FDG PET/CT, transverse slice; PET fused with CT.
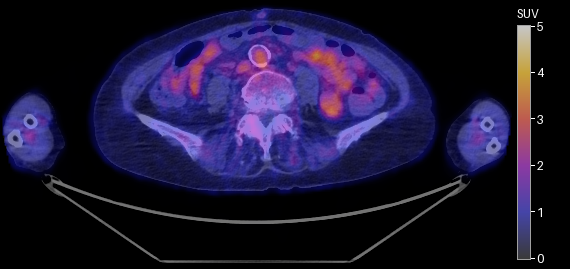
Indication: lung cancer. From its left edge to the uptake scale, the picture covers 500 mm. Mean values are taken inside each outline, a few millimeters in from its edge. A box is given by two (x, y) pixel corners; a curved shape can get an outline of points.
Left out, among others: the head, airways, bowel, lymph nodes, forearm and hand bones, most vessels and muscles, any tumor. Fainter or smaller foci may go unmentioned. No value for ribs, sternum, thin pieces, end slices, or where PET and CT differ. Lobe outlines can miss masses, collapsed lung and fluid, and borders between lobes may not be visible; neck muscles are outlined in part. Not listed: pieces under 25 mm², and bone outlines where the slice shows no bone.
Level of the iliac crests.
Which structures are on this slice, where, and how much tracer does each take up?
Structures:
- Aorta: (249, 45)-(270, 66); SUVmean about 2.5
- Inferior vena cava: (237, 60)-(251, 72)
- Left deep back muscles: (274, 140)-(329, 172); SUVmean about 1.1
- Right deep back muscles: (205, 136)-(259, 176); SUVmean about 1.0
- Right gluteus medius: (167, 138)-(179, 147)
- Left psoas: (295, 68)-(316, 104); SUVmean about 0.8
- Right psoas: (206, 75)-(230, 110); SUVmean about 0.8
- Left ilium: outline (382, 113) (386, 113) (384, 119) (351, 141) (343, 150) (337, 148) (339, 133); SUVmean about 1.2
- Right ilium: outline (138, 114) (197, 137) (199, 152) (191, 157) (179, 141) (146, 125); SUVmean about 1.3
- Vertebrae (parts of two levels): (242, 71)-(293, 108) and (274, 114)-(292, 132) and (237, 115)-(256, 132) and (246, 119)-(259, 135) and (273, 122)-(284, 133) and (257, 124)-(271, 159); SUVmean about 1.7